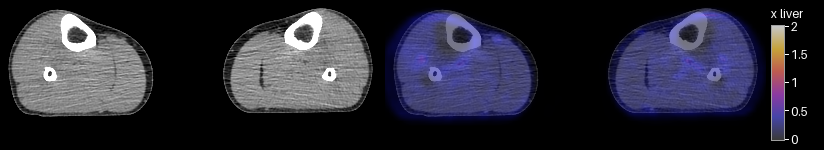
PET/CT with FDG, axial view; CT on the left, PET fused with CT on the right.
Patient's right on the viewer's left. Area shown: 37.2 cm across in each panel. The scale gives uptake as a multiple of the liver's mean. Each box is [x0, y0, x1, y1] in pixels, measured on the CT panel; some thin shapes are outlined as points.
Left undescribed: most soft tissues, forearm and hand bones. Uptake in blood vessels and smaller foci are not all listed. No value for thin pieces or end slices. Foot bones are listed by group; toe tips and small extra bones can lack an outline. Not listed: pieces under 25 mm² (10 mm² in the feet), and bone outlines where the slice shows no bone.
Lower legs.
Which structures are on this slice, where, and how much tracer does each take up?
On this slice:
- Left fibula: [322, 67, 335, 81]
- Right fibula: [43, 67, 56, 81]
- Left tibia: [284, 12, 322, 50]; mean uptake 0.1 times the liver's
- Right tibia: [60, 14, 95, 52]; mean uptake 0.2 times the liver's